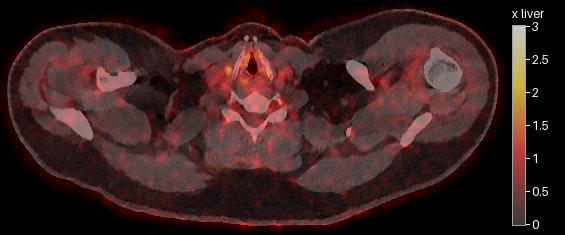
18F-FDG PET/CT, axial slice; fused image.
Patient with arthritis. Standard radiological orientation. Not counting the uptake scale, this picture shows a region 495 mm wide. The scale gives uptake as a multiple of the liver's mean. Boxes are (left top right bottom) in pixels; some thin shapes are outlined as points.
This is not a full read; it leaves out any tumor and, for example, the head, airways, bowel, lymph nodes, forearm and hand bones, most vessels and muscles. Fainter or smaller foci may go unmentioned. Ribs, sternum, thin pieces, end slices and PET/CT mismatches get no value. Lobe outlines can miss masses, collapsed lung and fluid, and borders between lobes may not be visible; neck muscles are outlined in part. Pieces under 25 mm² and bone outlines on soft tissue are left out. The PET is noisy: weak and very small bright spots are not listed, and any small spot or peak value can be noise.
Lower neck.
The right thyroid lobe is at (226 66 229 73). Left deep back muscles (part), (263 127 296 163), mean uptake 0.3 times the liver's. The right deep back muscles (part) are at (211 129 243 160), mean uptake 0.3 times the liver's. Left clavicle (344 55 369 87): mean uptake 0.4 times the liver's. Right clavicle, (98 66 143 90), mean uptake 0.5 times the liver's. Left humerus, (424 45 464 94), mean uptake 0.1 times the liver's. Left scapula, outline 422,114 429,114 430,119 410,138 406,147 399,150 398,143 402,135, mean uptake 0.5 times the liver's. Right scapula, (64 111 97 145), mean uptake 0.4 times the liver's. Cervical vertebrae (parts of two levels) at (242 92 269 113) and outline 221,108 238,114 249,129 260,128 270,115 282,109 289,108 291,111 281,119 273,120 258,135 255,143 257,162 250,162 252,143 249,135 219,114.